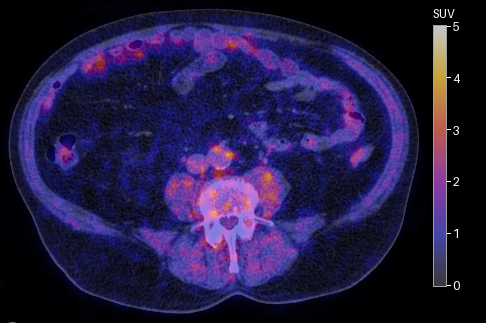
[18F]FDG PET/CT, axial view; fused image.
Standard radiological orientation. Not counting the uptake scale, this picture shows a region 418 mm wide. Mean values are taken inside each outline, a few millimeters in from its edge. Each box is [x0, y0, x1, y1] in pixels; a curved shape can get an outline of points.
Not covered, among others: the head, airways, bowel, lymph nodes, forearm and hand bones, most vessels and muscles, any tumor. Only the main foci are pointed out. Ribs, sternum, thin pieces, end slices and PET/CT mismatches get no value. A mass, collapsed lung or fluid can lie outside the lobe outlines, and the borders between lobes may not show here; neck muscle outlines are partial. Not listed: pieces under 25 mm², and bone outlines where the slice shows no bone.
Abdomen.
Aorta, [207, 145, 231, 169], mean SUV 2.0. IVC, [186, 154, 208, 173], mean SUV 1.9. Left paraspinal muscles, [239, 228, 294, 283], mean SUV 1.5. Right paraspinal muscles, [170, 240, 228, 286], mean SUV 1.5. The left psoas muscle is at [249, 167, 286, 213], mean SUV 2.2. Right psoas muscle [167, 174, 197, 218]: mean SUV 1.8. Vertebrae (parts of two levels), outline 230,179 247,184 256,197 252,213 272,222 256,223 251,236 240,227 235,231 237,272 229,270 229,245 222,230 214,231 212,244 207,241 203,226 190,230 193,225 204,221 204,213 199,209 201,193 213,182 and [238, 231, 245, 236] and [213, 233, 220, 241], mean SUV 2.1.